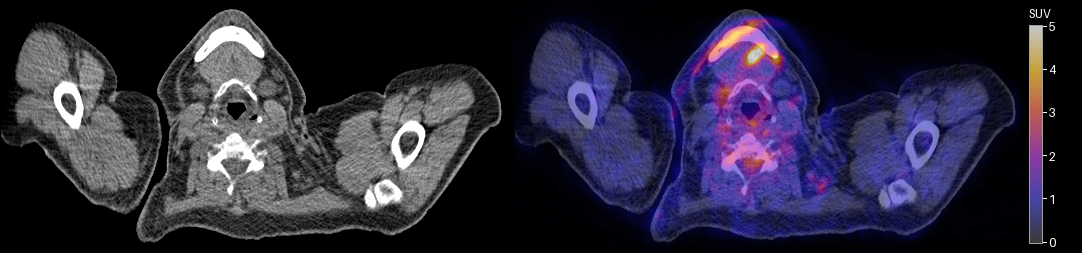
PET/CT with FDG, axial slice; CT on the left, PET fused with CT on the right.
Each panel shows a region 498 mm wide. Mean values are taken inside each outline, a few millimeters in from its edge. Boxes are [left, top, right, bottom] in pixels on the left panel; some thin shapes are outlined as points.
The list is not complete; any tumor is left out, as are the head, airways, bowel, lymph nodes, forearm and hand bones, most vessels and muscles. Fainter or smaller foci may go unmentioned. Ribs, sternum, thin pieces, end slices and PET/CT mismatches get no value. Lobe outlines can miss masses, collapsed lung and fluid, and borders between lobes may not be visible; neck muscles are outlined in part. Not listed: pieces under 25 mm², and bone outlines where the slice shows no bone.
Level of the middle cervical spine.
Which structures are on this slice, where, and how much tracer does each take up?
The left paraspinal muscles (part) are at [244, 175, 268, 204], mean SUV 1.0. Right paraspinal muscles (part) [201, 180, 225, 201]: mean SUV 1.2. The left clavicle is at [365, 189, 375, 207]. Left humerus, [391, 120, 424, 170], mean SUV 0.9. The right humerus is at [54, 80, 82, 129], mean SUV 0.8. The left scapula is at [374, 180, 401, 203], mean SUV 0.8. The cervical vertebrae (parts of two levels) are at [227, 133, 240, 141] and [207, 141, 263, 178] and [258, 150, 266, 155] and [227, 185, 232, 193], mean SUV 2.1.
There is a focus of increased uptake at the level of the middle of the neck, over 4 cm in front of the spine (peak above the display maximum of SUV 5), at [230, 42, 268, 67]. There is a focus of increased uptake at the level of the middle of the neck, over 4 cm in front of the spine (SUV up to 4.1 here), at [192, 20, 245, 58]. There is a focus of increased uptake at the level of the middle of the neck, right of the midline, in front of the spine (SUV up to 3.4 here), at [205, 86, 216, 104]. A focus of increased uptake lies at the level of the middle of the neck, near the midline, in front of the spine, at [236, 119, 243, 126]; SUV up to 3.3 here.